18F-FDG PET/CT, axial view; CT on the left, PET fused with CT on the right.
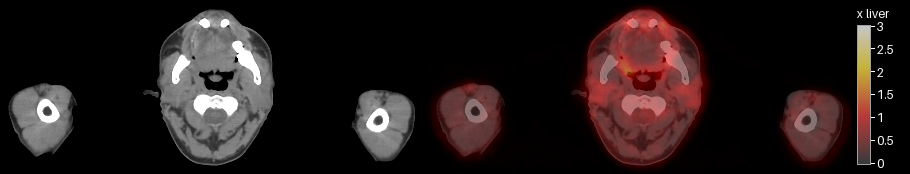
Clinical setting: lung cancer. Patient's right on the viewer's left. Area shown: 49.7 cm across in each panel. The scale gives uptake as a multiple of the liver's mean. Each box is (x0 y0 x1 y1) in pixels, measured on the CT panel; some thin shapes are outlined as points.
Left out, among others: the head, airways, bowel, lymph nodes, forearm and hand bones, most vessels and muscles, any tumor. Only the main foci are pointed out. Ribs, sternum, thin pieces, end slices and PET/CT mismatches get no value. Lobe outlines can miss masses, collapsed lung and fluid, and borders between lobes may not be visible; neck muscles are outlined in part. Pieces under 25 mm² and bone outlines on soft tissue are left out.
Level of the upper cervical spine.
The left humerus is at (367 108 388 131), mean uptake 0.2 times the liver's. Right humerus, (37 99 58 122), mean uptake 0.2 times the liver's. Cervical vertebrae (parts of two levels) (198 95 235 114) and (194 97 197 110): mean uptake 0.7 times the liver's.
A focus of increased uptake lies at the level of the upper neck, right of the midline, in front of the spine, at (196 65 203 74); peak uptake 1.6 times the liver's mean.